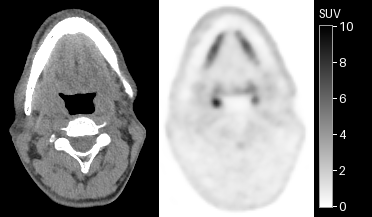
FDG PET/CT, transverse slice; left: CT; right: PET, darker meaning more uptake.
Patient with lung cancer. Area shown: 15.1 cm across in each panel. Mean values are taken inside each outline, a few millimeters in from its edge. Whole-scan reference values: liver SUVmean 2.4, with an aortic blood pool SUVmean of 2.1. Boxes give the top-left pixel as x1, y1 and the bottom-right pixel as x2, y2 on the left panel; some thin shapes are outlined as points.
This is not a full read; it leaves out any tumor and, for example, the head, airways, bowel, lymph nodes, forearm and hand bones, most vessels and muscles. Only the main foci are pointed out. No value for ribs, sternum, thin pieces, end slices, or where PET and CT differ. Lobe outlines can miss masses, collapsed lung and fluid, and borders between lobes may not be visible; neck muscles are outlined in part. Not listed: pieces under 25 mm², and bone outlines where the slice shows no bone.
Level of the upper cervical spine.
On this slice:
- Cervical vertebrae (parts of two levels): x1=64 y1=118 x2=101 y2=136 and x1=97 y1=134 x2=109 y2=142 and x1=55 y1=138 x2=67 y2=147 and outline 98,142 107,143 91,159 85,172 73,156 57,148 61,144 68,143 75,152 83,154; SUVmean about 1.3
Focal uptake at the level of the upper neck, right of the midline, in front of the spine, at x1=51 y1=87 x2=62 y2=108: peak SUV 8.5 in this picture. There is a focus of increased uptake at the level of the upper neck, over 4 cm in front of the spine (peak SUV 6.8 in this picture), at x1=47 y1=33 x2=64 y2=65. There is a focus of increased uptake at the level of the upper neck, over 4 cm in front of the spine, near the midline (peak SUV 6.4 in this picture), at x1=77 y1=32 x2=95 y2=59. A focus of increased uptake lies at the level of the upper neck, near the midline, in front of the spine, at x1=77 y1=83 x2=100 y2=104; peak SUV 5.5 in this picture.